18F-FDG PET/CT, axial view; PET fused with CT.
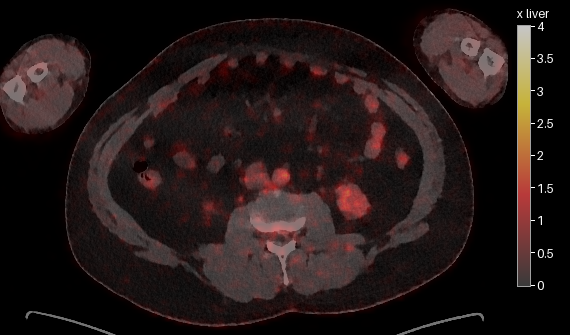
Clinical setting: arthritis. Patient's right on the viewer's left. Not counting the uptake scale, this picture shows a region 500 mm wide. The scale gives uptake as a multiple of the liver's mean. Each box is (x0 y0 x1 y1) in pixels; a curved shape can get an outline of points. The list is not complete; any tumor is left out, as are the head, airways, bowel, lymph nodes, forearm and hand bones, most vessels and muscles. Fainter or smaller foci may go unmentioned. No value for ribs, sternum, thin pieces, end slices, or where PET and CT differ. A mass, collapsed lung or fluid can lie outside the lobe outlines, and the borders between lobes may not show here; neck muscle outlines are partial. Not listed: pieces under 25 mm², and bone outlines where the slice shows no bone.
Abdominal level.
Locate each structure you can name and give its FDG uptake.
Left kidney, (338 185 367 216), mean uptake 1.2 times the liver's. The aorta is at (272 168 289 184), mean uptake 1.2 times the liver's. The inferior vena cava is at (245 171 269 187), mean uptake 0.7 times the liver's. Left deep back muscles (289 246 360 291): mean uptake 0.2 times the liver's. Right deep back muscles, (208 252 279 297), mean uptake 0.2 times the liver's. Left psoas (308 195 333 236): mean uptake 0.2 times the liver's. Right psoas, (226 207 251 245), mean uptake 0.2 times the liver's. The vertebrae (parts of two levels) are at (259 189 294 198) and (253 225 280 231) and (284 226 297 230) and outline 290,242 294,242 294,248 286,257 286,267 284,268 289,284 285,285 278,255 269,250 269,243 283,248.